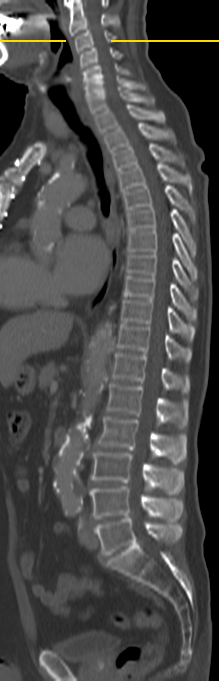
The yellow line on this side view shows where the following axial slice lies.
The slice is at C3.
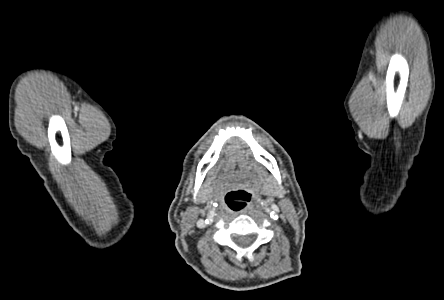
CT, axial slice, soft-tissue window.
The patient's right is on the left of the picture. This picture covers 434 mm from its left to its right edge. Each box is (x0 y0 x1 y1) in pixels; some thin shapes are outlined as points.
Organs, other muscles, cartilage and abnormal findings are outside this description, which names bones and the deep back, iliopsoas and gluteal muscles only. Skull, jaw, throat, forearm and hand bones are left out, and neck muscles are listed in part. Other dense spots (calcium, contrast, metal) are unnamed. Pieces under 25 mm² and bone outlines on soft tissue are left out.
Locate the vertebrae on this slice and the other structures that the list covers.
The C3 vertebra is at (214 216 272 260) and (263 221 269 226). Left humerus: (386 51 407 117). Right humerus: (48 114 70 164).